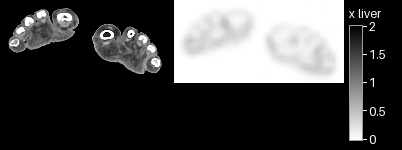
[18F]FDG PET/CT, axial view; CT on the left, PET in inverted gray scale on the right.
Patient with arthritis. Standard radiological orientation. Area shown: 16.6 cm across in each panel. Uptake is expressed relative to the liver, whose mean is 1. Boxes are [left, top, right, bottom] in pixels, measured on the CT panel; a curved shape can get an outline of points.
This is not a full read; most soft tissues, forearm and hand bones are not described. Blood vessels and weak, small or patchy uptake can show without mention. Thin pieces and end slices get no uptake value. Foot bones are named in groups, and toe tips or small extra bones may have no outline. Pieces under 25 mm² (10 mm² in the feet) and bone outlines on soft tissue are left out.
Ankle or foot level.
The left toe bones are at [100, 29, 113, 40] and [126, 29, 134, 37] and [140, 35, 147, 42] and [152, 58, 159, 65] and [148, 46, 154, 53]. Right toe bones: [57, 12, 71, 20] and [25, 17, 33, 24] and [37, 11, 45, 17] and [17, 26, 24, 34] and [11, 40, 18, 45].